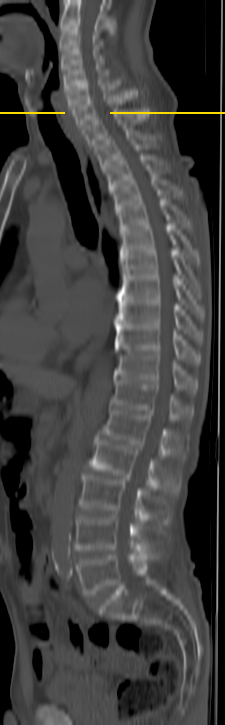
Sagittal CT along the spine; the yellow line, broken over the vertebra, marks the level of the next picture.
The line crosses the C7 vertebral body.
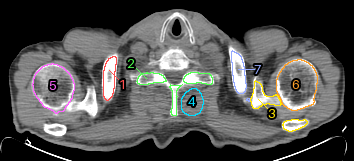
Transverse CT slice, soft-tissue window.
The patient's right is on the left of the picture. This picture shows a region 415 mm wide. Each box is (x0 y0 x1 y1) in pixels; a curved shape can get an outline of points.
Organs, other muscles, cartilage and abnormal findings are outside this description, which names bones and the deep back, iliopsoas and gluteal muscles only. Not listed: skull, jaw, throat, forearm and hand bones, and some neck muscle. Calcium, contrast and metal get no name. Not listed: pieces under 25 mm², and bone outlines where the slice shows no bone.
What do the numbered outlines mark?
1: right clavicle
2: T1
3: left scapula
4: left paraspinal muscles
5: right humerus
6: left humerus
7: left clavicle
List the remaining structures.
C7: (149 50 192 69)
Right scapula: (65 89 98 115) and (44 123 65 135)
Right paraspinal muscles: (143 87 167 114)